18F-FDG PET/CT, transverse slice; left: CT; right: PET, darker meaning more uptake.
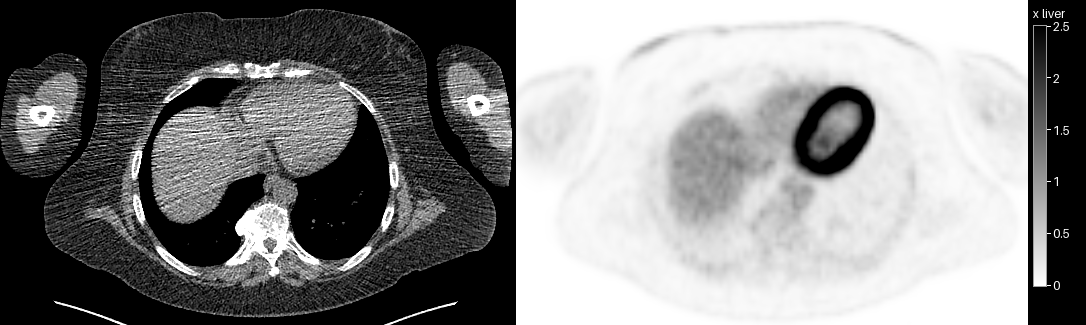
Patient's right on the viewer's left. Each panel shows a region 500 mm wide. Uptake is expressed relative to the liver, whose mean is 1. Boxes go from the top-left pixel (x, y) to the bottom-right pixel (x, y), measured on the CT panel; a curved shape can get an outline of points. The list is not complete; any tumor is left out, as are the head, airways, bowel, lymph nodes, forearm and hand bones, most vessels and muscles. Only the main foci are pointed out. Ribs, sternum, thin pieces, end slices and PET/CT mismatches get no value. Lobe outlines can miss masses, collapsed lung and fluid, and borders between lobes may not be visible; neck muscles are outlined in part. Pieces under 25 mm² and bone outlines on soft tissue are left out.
Level of the lung bases and upper abdomen.
Outlined structures:
- Liver: (155, 110) to (232, 216); here 1.0 times the whole liver's mean
- Lower lobe of the left lung: (292, 162) to (389, 259); about 0.2 x liver
- Lower lobe of the right lung: outline (149, 139) (154, 139) (151, 161) (155, 195) (160, 206) (176, 219) (192, 219) (205, 213) (216, 203) (227, 182) (250, 176) (263, 178) (263, 195) (245, 207) (234, 222) (237, 249) (221, 263) (211, 266) (184, 263) (167, 250) (150, 227) (140, 190) (141, 159); about 0.3 x liver
- Middle lobe of the right lung: outline (209, 78) (238, 79) (238, 83) (214, 107) (189, 107) (176, 112) (154, 138) (149, 138) (161, 110) (176, 96); about 0.2 x liver
- Upper lobe of the left lung: (336, 104) to (387, 167); about 0.2 x liver
- Heart muscle: outline (321, 88) (336, 88) (350, 97) (356, 112) (353, 133) (339, 155) (328, 164) (311, 171) (292, 170) (278, 155) (278, 131) (298, 106); above the display maximum of 2.5 x liver
- Right atrium: (235, 126) to (263, 150); about 0.8 x liver
- Left ventricle: (289, 96) to (347, 159); about 1.4 x liver
- Right ventricle: (241, 83) to (322, 135); about 0.9 x liver
- Aorta: (273, 181) to (298, 204); about 0.9 x liver
- IVC: (230, 155) to (258, 177); about 0.9 x liver
- Left paraspinal muscles: (278, 256) to (314, 278); about 0.3 x liver
- Right paraspinal muscles: (228, 257) to (268, 278); about 0.3 x liver
- Left humerus: (466, 94) to (490, 116); about 0.3 x liver
- Right humerus: (29, 105) to (55, 126); about 0.3 x liver
- Sternum: (248, 65) to (274, 77)
- Vertebrae (parts of three levels): (236, 203) to (288, 261) and (261, 253) to (279, 265) and (272, 268) to (277, 274); about 0.6 x liver
- Right ribs: (166, 77) to (197, 99) and (132, 148) to (140, 176) and (134, 194) to (143, 222) and outline (241, 231) (250, 234) (253, 243) (240, 262) (226, 265) (245, 241) (245, 235) (239, 233) and (157, 246) to (197, 275)
- Left ribs: (340, 82) to (373, 111) and (389, 162) to (397, 187) and (383, 205) to (393, 230) and outline (289, 233) (305, 252) (317, 260) (317, 264) (307, 262) (298, 256) (287, 242) and (340, 246) to (370, 270)